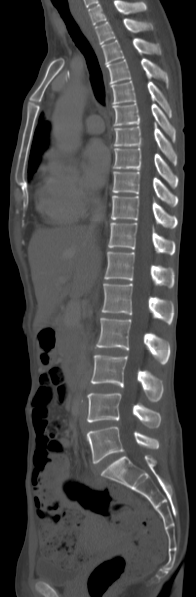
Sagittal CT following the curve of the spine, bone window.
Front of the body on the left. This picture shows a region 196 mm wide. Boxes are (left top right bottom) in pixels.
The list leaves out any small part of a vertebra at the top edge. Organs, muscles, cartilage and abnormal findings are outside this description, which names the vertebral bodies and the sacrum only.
The T1 vertebra is at (90 8 103 21). T2 at (96 24 113 40). T3 at (103 43 121 61). T4: (109 61 130 81). T5 at (112 83 134 102). T6 at (115 106 138 124). T7 at (115 128 139 145). T8 at (115 149 139 168). T9 at (114 172 138 192). The T10 vertebra is at (112 197 138 219). The T11 vertebra is at (109 223 136 247). The T12 vertebra is at (106 253 134 279). The L1 vertebra is at (103 284 131 312). L2 at (98 319 130 348). L3: (93 355 125 383). L4 at (89 394 120 421). L5 at (87 427 121 460). Sacrum and coccyx: (100 455 175 582).